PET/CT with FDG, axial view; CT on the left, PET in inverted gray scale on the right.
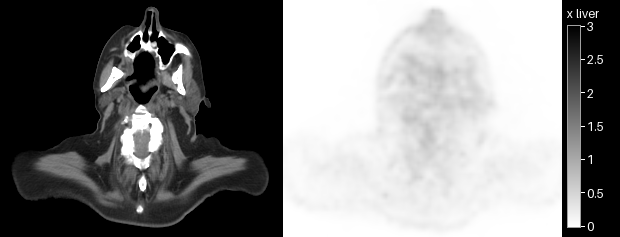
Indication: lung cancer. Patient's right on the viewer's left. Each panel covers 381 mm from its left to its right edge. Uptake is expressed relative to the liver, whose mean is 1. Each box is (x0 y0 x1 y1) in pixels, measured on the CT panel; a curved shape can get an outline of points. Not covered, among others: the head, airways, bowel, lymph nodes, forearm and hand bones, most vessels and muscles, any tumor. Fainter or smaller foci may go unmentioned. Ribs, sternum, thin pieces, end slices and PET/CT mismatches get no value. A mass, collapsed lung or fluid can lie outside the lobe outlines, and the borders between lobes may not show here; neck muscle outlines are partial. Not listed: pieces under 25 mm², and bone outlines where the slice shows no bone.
Level of the middle cervical spine.
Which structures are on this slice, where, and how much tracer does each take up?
Anatomy and uptake:
- Left deep back muscles (part): (149 159 167 195); mean uptake 0.3 times the liver's
- Right deep back muscles (part): (115 163 135 197); mean uptake 0.3 times the liver's
- Vertebrae (parts of 7 levels): (136 105 147 112) and (132 113 160 126) and (124 117 128 122) and (150 127 162 135) and (123 129 133 135) and (123 138 133 152) and (149 141 159 151) and (125 152 150 169) and (139 176 145 190) and (137 206 142 211)